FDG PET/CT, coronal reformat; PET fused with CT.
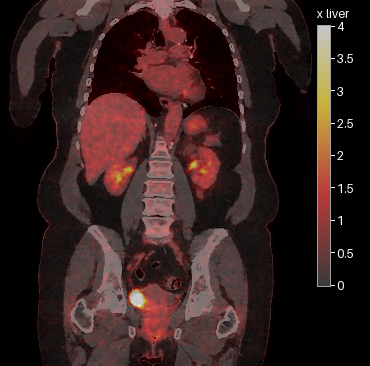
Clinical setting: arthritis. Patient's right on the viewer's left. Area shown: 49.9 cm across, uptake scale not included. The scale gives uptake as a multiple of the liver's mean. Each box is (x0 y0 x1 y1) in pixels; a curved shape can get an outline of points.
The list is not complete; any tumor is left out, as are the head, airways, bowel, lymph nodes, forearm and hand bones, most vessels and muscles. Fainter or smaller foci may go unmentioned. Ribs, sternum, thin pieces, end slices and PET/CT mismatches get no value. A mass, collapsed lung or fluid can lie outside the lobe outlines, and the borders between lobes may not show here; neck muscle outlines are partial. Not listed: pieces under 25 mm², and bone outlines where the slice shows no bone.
The plane lies in the middle of the trunk.
Structures:
Right adrenal gland: (140 130 145 140)
Urinary bladder: (131 294 143 304)
Left kidney: (191 146 220 188) and (185 144 193 153); mean uptake 1.2 times the liver's
Right kidney: (103 160 127 195) and (130 157 135 165); mean uptake 1.3 times the liver's
Liver: (80 91 145 184); mean uptake on this slice 1.0 times the whole liver's mean
Left lower lobe: (183 57 239 116) and (222 40 225 45); mean uptake 0.2 times the liver's
Right lower lobe: (88 65 160 115); mean uptake 0.2 times the liver's
Right middle lobe: (94 56 139 74); mean uptake 0.2 times the liver's
Left upper lobe: (175 9 231 68); mean uptake 0.2 times the liver's
Right upper lobe: (97 10 157 60); mean uptake 0.2 times the liver's
Pancreas: (205 136 221 145); mean uptake 0.6 times the liver's
Stomach: (183 114 207 134); mean uptake 1.2 times the liver's
Myocardium: (185 85 199 98)
Left atrium: (145 64 187 93); mean uptake 0.9 times the liver's
Aorta: (165 102 181 139) and (168 27 185 41); mean uptake 0.9 times the liver's
Left iliac vein: (168 240 182 258)
Portal and splenic vein: (206 135 211 139)
Pulmonary artery: (141 51 166 63) and (169 45 184 55); mean uptake 0.9 times the liver's
Left gluteus maximus: (220 354 231 365)
Right gluteus maximus: (73 352 79 363)
Left gluteus medius: (214 239 243 305); mean uptake 0.2 times the liver's
Right gluteus medius: (68 234 95 303); mean uptake 0.2 times the liver's
Left gluteus minimus: (209 257 223 304); mean uptake 0.3 times the liver's
Right gluteus minimus: outline 97,250 100,251 103,259 101,280 95,293 88,299 82,299 82,296 86,295 92,286 94,270 96,269; mean uptake 0.2 times the liver's
Left psoas: (172 161 193 235); mean uptake 0.2 times the liver's
Left iliopsoas: (191 234 207 254)
Right psoas: (122 162 146 233); mean uptake 0.2 times the liver's
Right iliopsoas: (102 229 123 255); mean uptake 0.1 times the liver's
Left ilium and acetabulum: outline 216,229 224,229 228,235 213,247 208,259 208,280 213,292 213,298 200,300 198,304 203,310 201,314 185,319 185,304 190,295 192,284 192,262 200,251 204,249; mean uptake 0.3 times the liver's
Left inferior pubic (ischiopubic) ramus and ischium: (173 329 180 339)
Right ilium and acetabulum: outline 91,225 95,225 101,232 119,261 121,291 126,304 126,310 123,314 112,311 112,307 117,304 114,296 98,290 103,279 105,259 100,245 87,231; mean uptake 0.3 times the liver's
Right inferior pubic (ischiopubic) ramus and ischium: (129 326 135 336)
Left femur: (216 306 237 338) and (197 295 212 311); mean uptake 0.2 times the liver's
Right femur: (70 290 117 333); mean uptake 0.2 times the liver's
Left scapula: (235 0 249 10)
Right scapula: (77 0 99 14); mean uptake 0.2 times the liver's
Vertebrae (parts of 7 levels): (154 0 172 13) and (159 14 167 16) and (151 141 170 156) and (147 161 172 178) and (143 180 173 196) and (143 199 173 215) and (141 217 172 236); mean uptake 0.6 times the liver's
Right ribs: (129 1 153 13) and (110 19 117 25) and (99 34 104 40) and (93 49 96 56) and (90 64 93 70) and (86 79 90 85) and (84 94 87 100) and (80 107 83 115) and (77 122 79 131) and (76 142 78 149)
Left ribs: (171 0 195 9) and (206 15 215 20) and (222 30 227 36) and (229 45 234 51) and (233 60 237 66) and (236 75 240 83) and (238 91 242 99) and (239 105 243 114) and (242 121 245 130) and (242 145 245 153)
Increased uptake in or close to the left kidney lies at (190 161 196 168) and (200 169 206 173); brightest of these: peak uptake 3.3 times the liver's mean. On PET there is increased uptake at (115 166 131 183), in or next to the right kidney (peak uptake 3.3 times the liver's mean). The bladder's uptake reaches beyond its CT outline.